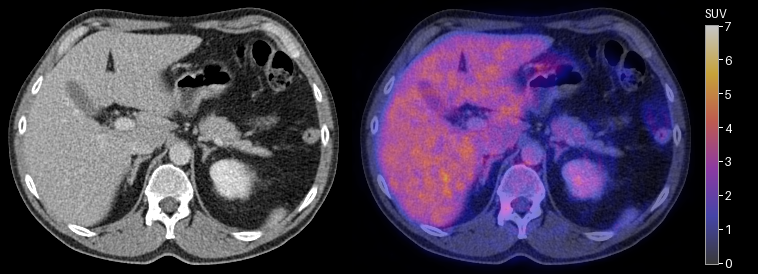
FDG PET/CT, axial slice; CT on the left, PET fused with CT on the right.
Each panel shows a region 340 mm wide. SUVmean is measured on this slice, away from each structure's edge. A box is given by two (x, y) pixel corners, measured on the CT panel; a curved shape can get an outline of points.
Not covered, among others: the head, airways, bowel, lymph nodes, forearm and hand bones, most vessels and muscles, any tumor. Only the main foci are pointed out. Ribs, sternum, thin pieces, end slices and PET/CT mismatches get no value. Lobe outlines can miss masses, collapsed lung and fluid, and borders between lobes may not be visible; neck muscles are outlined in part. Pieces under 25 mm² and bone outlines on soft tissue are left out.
Abdominal level.
[{"structure": "left adrenal gland", "location": "(199, 144)-(215, 161)"}, {"structure": "right adrenal gland", "location": "(127, 156)-(149, 184)"}, {"structure": "gallbladder", "location": "(67, 82)-(94, 114)"}, {"structure": "left kidney", "location": "(210, 161)-(249, 197)", "uptake": "SUVmean about 2.5, below the liver"}, {"structure": "liver", "location": "(24, 31)-(201, 226)", "uptake": "SUVmean about 3.2"}, {"structure": "pancreas", "location": "outline (212, 115) (234, 124) (242, 141) (266, 148) (271, 155) (249, 154) (225, 146) (218, 137) (214, 140) (202, 137) (199, 125)", "uptake": "SUVmean about 1.8, below the liver"}, {"structure": "spleen", "location": "(264, 207)-(286, 226)"}, {"structure": "stomach", "location": "(173, 64)-(234, 110)", "uptake": "SUVmean about 1.4, below the liver"}, {"structure": "aorta", "location": "(169, 142)-(191, 164)", "uptake": "SUVmean about 2.1, below the liver"}, {"structure": "inferior vena cava", "location": "(129, 141)-(155, 154)", "uptake": "SUVmean about 2.6, below the liver"}, {"structure": "portal and splenic vein", "location": "(113, 118)-(134, 129) and (213, 138)-(223, 146)"}, {"structure": "left deep back muscles", "location": "(176, 219)-(234, 254)", "uptake": "SUVmean about 0.8"}, {"structure": "right deep back muscles", "location": "(99, 219)-(163, 251)", "uptake": "SUVmean about 0.9"}, {"structure": "vertebrae (parts of two levels)", "location": "(145, 165)-(192, 224) and outline (158, 213) (159, 215) (163, 213) (169, 218) (176, 213) (178, 215) (179, 213) (188, 214) (175, 222) (172, 227) (174, 237) (165, 237) (167, 227) (164, 222) (153, 220) (153, 216)", "uptake": "SUVmean about 2.0"}, {"structure": "right ribs", "location": "(32, 76)-(41, 94) and (19, 118)-(24, 134) and (25, 176)-(38, 198) and (70, 225)-(95, 235)"}, {"structure": "left ribs", "location": "(315, 85)-(321, 101) and (322, 127)-(328, 144) and (299, 188)-(315, 210) and (233, 233)-(258, 240)"}]